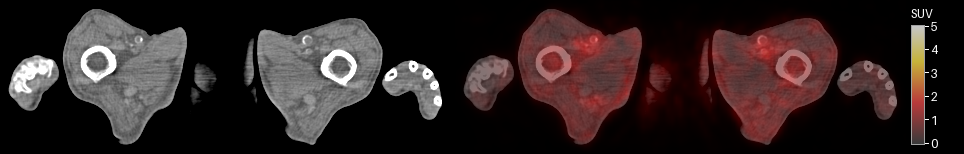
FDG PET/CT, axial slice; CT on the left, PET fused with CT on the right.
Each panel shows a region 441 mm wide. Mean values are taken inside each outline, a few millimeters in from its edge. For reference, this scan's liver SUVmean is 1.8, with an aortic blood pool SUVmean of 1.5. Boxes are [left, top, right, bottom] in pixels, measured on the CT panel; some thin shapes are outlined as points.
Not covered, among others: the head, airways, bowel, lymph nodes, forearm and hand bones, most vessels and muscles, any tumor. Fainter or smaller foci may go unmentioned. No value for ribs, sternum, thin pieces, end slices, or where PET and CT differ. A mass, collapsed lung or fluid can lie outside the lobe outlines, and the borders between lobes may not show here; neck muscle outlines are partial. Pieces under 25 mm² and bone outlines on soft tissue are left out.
Upper thighs.
The left gluteus maximus is at [312, 91, 346, 122], SUVmean 0.9. The right gluteus maximus is at [95, 88, 124, 118], SUVmean 0.7. Left femur [320, 49, 356, 84]: SUVmean 1.1. Right femur, [81, 45, 116, 81], SUVmean 1.0.